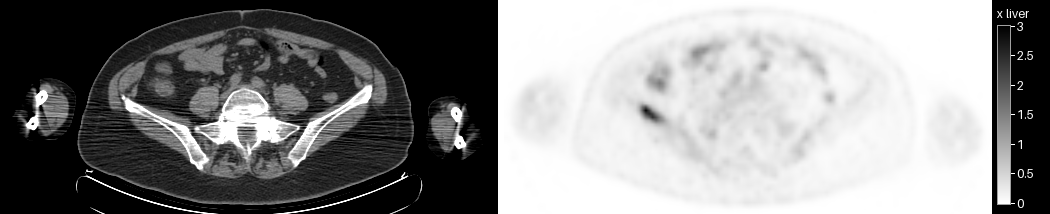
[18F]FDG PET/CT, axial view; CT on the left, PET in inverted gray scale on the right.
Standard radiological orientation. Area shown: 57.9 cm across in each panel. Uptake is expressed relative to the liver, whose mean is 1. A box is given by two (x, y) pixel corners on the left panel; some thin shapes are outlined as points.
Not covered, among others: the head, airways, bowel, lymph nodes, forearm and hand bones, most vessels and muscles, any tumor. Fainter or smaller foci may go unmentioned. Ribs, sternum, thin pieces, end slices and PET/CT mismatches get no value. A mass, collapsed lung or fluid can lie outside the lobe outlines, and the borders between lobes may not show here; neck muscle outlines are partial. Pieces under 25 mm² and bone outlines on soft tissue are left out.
The slice passes through the pelvis.
[{"structure": "left common iliac artery", "location": "(252, 77)-(265, 87)"}, {"structure": "right common iliac artery", "location": "(229, 74)-(240, 85)"}, {"structure": "left iliac vein", "location": "(237, 84)-(262, 91)"}, {"structure": "right common iliac vein", "location": "(221, 88)-(231, 98)"}, {"structure": "left deep back muscles", "location": "(253, 149)-(288, 177)", "uptake": "mean uptake 0.3 times the liver's"}, {"structure": "right deep back muscles", "location": "(208, 147)-(243, 176)", "uptake": "mean uptake 0.3 times the liver's"}, {"structure": "left gluteus medius", "location": "outline (357, 106) (364, 113) (351, 129) (321, 148) (311, 150) (317, 137) (328, 125)", "uptake": "mean uptake 0.2 times the liver's"}, {"structure": "right gluteus medius", "location": "outline (131, 115) (149, 119) (171, 133) (183, 146) (184, 153) (179, 153) (135, 127) (129, 120)", "uptake": "mean uptake 0.3 times the liver's"}, {"structure": "left psoas", "location": "(273, 85)-(305, 111)", "uptake": "mean uptake 0.2 times the liver's"}, {"structure": "right psoas", "location": "(190, 87)-(218, 115)", "uptake": "mean uptake 0.3 times the liver's"}, {"structure": "right iliacus", "location": "(155, 111)-(185, 121)"}, {"structure": "left ilium", "location": "outline (367, 85) (371, 85) (367, 101) (330, 121) (316, 135) (304, 158) (294, 166) (288, 155) (307, 126) (343, 106)", "uptake": "mean uptake 0.5 times the liver's"}, {"structure": "right ilium", "location": "outline (123, 97) (157, 116) (185, 126) (207, 158) (202, 168) (199, 169) (191, 162) (186, 148) (171, 131) (150, 117) (128, 110)", "uptake": "mean uptake 0.6 times the liver's outside the focus"}, {"structure": "sacrum", "location": "(195, 115)-(298, 153)", "uptake": "mean uptake 0.4 times the liver's"}, {"structure": "vertebra", "location": "(222, 89)-(267, 116)", "uptake": "mean uptake 0.5 times the liver's"}]
A focus of increased uptake lies at the edge of the right ilium, at (145, 107)-(157, 118); peak uptake 2.9 times the liver's mean.